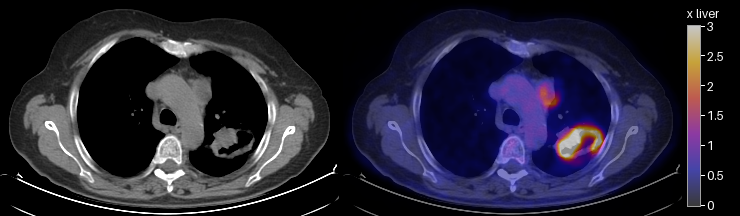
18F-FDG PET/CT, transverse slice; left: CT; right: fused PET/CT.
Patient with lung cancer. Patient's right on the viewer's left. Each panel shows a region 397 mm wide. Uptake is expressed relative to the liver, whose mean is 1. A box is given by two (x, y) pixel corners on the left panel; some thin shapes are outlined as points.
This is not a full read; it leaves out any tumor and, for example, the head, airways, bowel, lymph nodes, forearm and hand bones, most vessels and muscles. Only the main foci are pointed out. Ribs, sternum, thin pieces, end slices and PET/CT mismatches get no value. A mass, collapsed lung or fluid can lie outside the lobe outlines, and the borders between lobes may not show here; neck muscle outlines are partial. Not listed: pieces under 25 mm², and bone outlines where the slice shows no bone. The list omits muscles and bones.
Thoracic level.
[{"structure": "lower lobe of the left lung", "location": "(190, 148)-(241, 176)", "uptake": "about 0.4 x liver"}, {"structure": "lower lobe of the right lung", "location": "(118, 157)-(152, 175)"}, {"structure": "upper lobe of the left lung", "location": "(191, 53)-(267, 152) and (237, 147)-(245, 165)", "uptake": "about 0.3 x liver"}, {"structure": "upper lobe of the right lung", "location": "(77, 39)-(177, 174)", "uptake": "about 0.2 x liver"}, {"structure": "aorta", "location": "(161, 75)-(203, 148)", "uptake": "about 0.8 x liver"}]
Increased uptake in the chest, left of the midline, next to the upper lobe of the left lung and a left rib covers (213, 124)-(261, 161) (peak above the display maximum of 3 x liver). There is a focus of increased uptake in the chest, left of the midline, next to the upper lobe of the left lung and the aorta (up to 2.1 x liver), at (197, 87)-(215, 107).